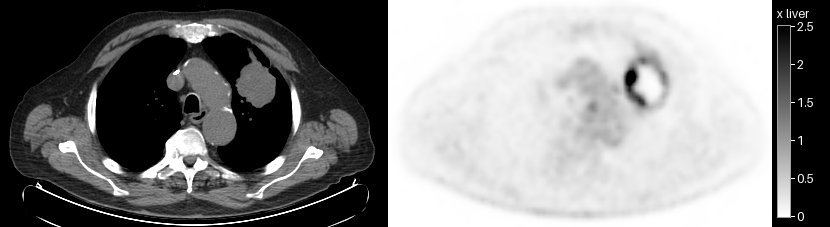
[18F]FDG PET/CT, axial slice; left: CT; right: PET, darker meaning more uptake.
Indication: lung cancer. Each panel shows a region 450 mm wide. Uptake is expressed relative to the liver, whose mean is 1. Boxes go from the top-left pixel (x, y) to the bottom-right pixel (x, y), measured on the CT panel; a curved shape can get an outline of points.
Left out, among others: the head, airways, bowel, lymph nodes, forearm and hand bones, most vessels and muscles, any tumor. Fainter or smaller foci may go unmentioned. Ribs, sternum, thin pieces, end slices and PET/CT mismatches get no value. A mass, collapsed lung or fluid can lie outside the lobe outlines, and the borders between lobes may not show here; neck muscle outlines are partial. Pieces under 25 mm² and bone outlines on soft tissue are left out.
Thoracic level.
| Structure | Location | Uptake |
|---|---|---|
| left lower lobe | (228, 164) to (254, 169) | - |
| left upper lobe | (203, 35) to (290, 167) | mean uptake 0.2 times the liver's |
| right upper lobe | (97, 36) to (184, 168) | mean uptake 0.2 times the liver's |
| aorta | (186, 59) to (236, 144) | mean uptake 0.7 times the liver's |
| left deep back muscles | (194, 171) to (220, 191) | mean uptake 0.3 times the liver's |
| right deep back muscles | (159, 173) to (185, 192) | mean uptake 0.3 times the liver's |
| left scapula | outline (309, 147) (321, 150) (321, 155) (317, 158) (304, 159) (290, 175) (268, 185) (260, 197) (249, 195) (293, 171) | - |
| right scapula | outline (67, 141) (74, 143) (81, 161) (88, 168) (109, 178) (115, 186) (126, 192) (115, 194) (111, 184) (89, 171) (81, 163) (75, 153) (71, 151) (61, 151) (59, 145) | - |
| sternum | (180, 23) to (210, 42) | - |
| vertebrae (parts of two levels) | (173, 128) to (204, 154) and (158, 157) to (184, 178) and (194, 159) to (204, 168) and (178, 164) to (206, 191) and (210, 170) to (218, 176) | - |
| right ribs | (88, 89) to (95, 132) and outline (167, 147) (173, 155) (168, 164) (153, 177) (141, 177) (140, 175) (143, 172) (164, 158) and (103, 159) to (121, 173) | - |
| left ribs | (291, 89) to (299, 132) and (204, 151) to (208, 160) and (263, 157) to (283, 174) and (215, 165) to (240, 178) | - |
Focal uptake in the chest, left of the midline, next to the left upper lobe, at (236, 67) to (257, 106): peak above 2.5 times the liver's mean, the top of the scale.